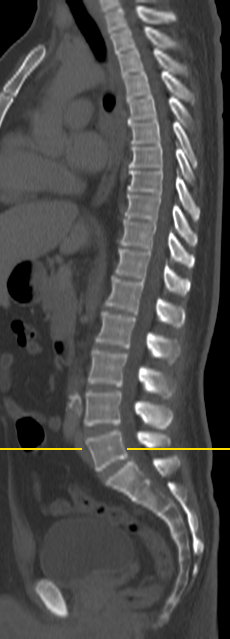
Sagittal CT along the spine; the yellow line, broken over the vertebra, marks the level of the next picture.
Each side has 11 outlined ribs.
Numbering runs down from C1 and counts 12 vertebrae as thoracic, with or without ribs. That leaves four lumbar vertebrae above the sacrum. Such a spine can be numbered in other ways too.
The slice is at L4.
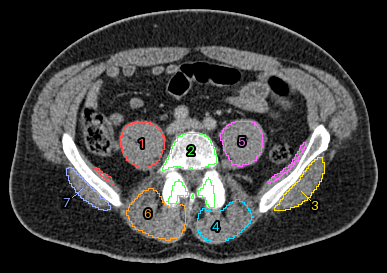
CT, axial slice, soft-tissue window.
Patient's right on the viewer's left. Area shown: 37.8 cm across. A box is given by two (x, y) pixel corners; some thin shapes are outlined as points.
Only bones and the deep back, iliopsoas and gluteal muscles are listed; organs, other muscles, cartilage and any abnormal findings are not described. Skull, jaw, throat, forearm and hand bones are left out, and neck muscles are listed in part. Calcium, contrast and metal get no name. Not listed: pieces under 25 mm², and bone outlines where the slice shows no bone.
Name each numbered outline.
1: right psoas and iliacus
2: L4 vertebra
3: left gluteus medius
4: left deep back muscles
5: left psoas and iliacus
6: right deep back muscles
7: right gluteus medius
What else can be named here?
Left ilium: outline (320, 124) (328, 133) (327, 147) (314, 157) (278, 200) (260, 212) (258, 205) (263, 194) (297, 167) (312, 133)
Right ilium: outline (63, 133) (71, 137) (82, 161) (119, 196) (122, 204) (115, 206) (106, 200) (78, 172) (63, 150)